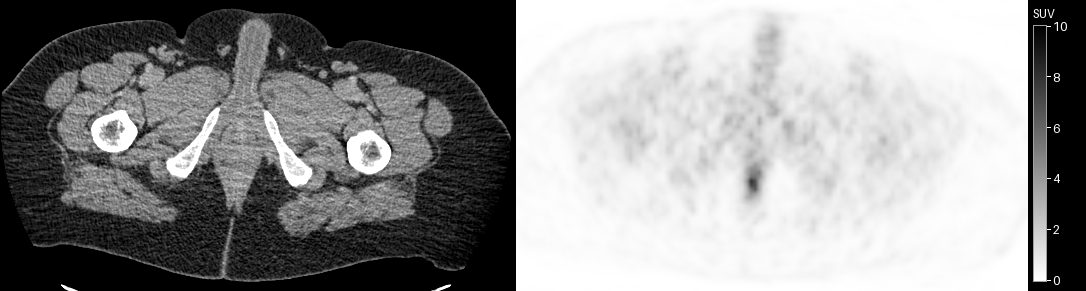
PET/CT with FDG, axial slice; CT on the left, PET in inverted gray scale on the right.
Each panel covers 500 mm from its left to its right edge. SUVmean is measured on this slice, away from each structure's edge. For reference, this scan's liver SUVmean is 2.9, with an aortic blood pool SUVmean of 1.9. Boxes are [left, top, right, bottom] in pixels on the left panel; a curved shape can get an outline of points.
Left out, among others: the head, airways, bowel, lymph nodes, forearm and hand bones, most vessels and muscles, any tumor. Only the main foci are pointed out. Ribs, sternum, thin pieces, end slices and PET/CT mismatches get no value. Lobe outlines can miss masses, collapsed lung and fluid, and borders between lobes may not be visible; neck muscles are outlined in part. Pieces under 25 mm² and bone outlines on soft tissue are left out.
The slice passes through the pelvis.
Structures:
- Left gluteus maximus: [283, 185, 408, 234]; SUVmean 0.7
- Right gluteus maximus: [72, 164, 171, 220]; SUVmean 0.5
- Left iliopsoas: [355, 112, 370, 129]
- Right iliopsoas: [120, 90, 139, 112]; SUVmean 1.4
- Left inferior pubic (ischiopubic) ramus and ischium: outline 265,111 274,118 287,148 311,169 311,177 303,185 292,185 285,177 278,150 265,125; SUVmean 1.5
- Right inferior pubic (ischiopubic) ramus and ischium: outline 216,107 217,119 203,141 191,171 185,177 173,176 167,169 167,160 193,142; SUVmean 1.6
- Left femur: [347, 130, 390, 173]; SUVmean 1.5
- Right femur: [91, 110, 137, 152]; SUVmean 1.7
There is also increased uptake at [231, 169, 244, 192] (peak SUV 8.0 in this picture), outside the named organs.